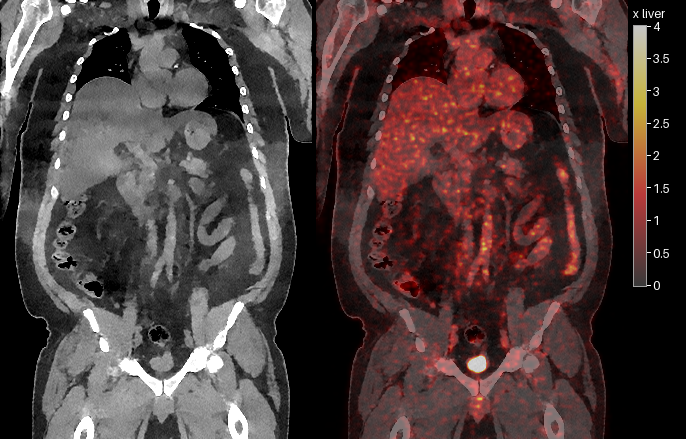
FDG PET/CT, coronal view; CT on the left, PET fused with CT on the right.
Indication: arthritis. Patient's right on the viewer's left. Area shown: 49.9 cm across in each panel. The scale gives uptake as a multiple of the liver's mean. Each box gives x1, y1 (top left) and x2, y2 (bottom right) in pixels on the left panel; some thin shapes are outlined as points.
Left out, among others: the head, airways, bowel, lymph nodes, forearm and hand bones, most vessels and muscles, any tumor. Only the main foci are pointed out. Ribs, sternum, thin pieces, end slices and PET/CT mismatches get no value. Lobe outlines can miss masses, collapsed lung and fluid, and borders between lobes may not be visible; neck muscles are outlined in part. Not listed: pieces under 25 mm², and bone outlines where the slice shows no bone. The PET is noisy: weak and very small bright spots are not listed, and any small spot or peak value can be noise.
The plane lies in the middle of the trunk.
On this slice:
Urinary bladder: x1=149 y1=356 x2=172 y2=372; peak over 4 x liver, where the scale ends
Liver: x1=60 y1=76 x2=206 y2=199; here 1.0 times the whole liver's mean
Left lower lobe: x1=216 y1=99 x2=242 y2=119 and x1=200 y1=103 x2=206 y2=105
Right middle lobe: x1=77 y1=59 x2=129 y2=88; mean uptake 0.4 times the liver's
Left upper lobe: x1=182 y1=25 x2=238 y2=104; mean uptake 0.3 times the liver's
Right upper lobe: x1=86 y1=28 x2=130 y2=64; mean uptake 0.3 times the liver's
Pancreas: x1=136 y1=165 x2=154 y2=195 and x1=184 y1=158 x2=210 y2=177; mean uptake 0.8 times the liver's
Stomach: x1=184 y1=115 x2=214 y2=149; mean uptake 1.0 times the liver's; in or next to it: peak uptake 2.3 times the liver's mean
Left thyroid lobe: x1=159 y1=0 x2=167 y2=15; mean uptake 1.2 times the liver's
Right thyroid lobe: x1=140 y1=0 x2=146 y2=14
Myocardium: outline 186,66 192,66 203,73 207,83 207,90 201,103 193,107 175,107 169,100 169,95 174,100 187,103 194,100 200,93 200,80 195,74 174,75 176,70; mean uptake 0.9 times the liver's
Right atrium: x1=131 y1=74 x2=164 y2=107; mean uptake 0.9 times the liver's
Left ventricle: x1=165 y1=74 x2=199 y2=102; mean uptake 1.2 times the liver's
Aorta: x1=138 y1=35 x2=165 y2=83 and x1=163 y1=208 x2=176 y2=258; mean uptake 1.1 times the liver's
Left common iliac artery: x1=167 y1=259 x2=171 y2=282
Left iliac artery: x1=183 y1=329 x2=189 y2=334
Right common iliac artery: x1=150 y1=259 x2=164 y2=287
Right iliac artery: x1=135 y1=325 x2=142 y2=332
Left external iliac vein: x1=183 y1=334 x2=192 y2=347; mean uptake 1.3 times the liver's
Right external iliac vein: x1=133 y1=333 x2=142 y2=347
Inferior vena cava: x1=147 y1=220 x2=156 y2=253 and x1=157 y1=109 x2=160 y2=113
Portal and splenic vein: outline 126,141 139,143 144,152 148,154 148,157 153,159 156,167 152,168 143,164 126,147 124,143 and x1=179 y1=160 x2=185 y2=165; mean uptake 0.8 times the liver's
Pulmonary artery: x1=158 y1=48 x2=175 y2=65; mean uptake 1.1 times the liver's
Left gluteus medius: x1=237 y1=323 x2=262 y2=353; mean uptake 0.3 times the liver's
Right gluteus medius: x1=62 y1=343 x2=73 y2=354
Left gluteus minimus: x1=229 y1=315 x2=245 y2=359; mean uptake 0.3 times the liver's
Right gluteus minimus: x1=82 y1=321 x2=93 y2=348
Left iliopsoas: x1=191 y1=291 x2=231 y2=343 and x1=224 y1=364 x2=236 y2=397; mean uptake 0.3 times the liver's
Right iliopsoas: x1=96 y1=306 x2=134 y2=355 and x1=88 y1=374 x2=106 y2=402; mean uptake 0.3 times the liver's
Left acetabulum and pubic bone: outline 201,348 207,350 204,367 197,370 187,370 171,393 169,395 166,394 164,389 165,379 182,368 190,354 194,352 194,349; mean uptake 0.6 times the liver's
Left ilium: outline 238,301 242,303 242,308 235,315 234,322 226,330 223,344 215,347 214,340 225,328 231,311; mean uptake 0.6 times the liver's
Right hip bone: outline 123,359 137,361 147,374 159,379 160,393 156,394 139,375 132,374 121,367; mean uptake 0.6 times the liver's
Right ilium: x1=83 y1=309 x2=97 y2=332 and x1=99 y1=338 x2=107 y2=350; mean uptake 0.4 times the liver's
Right clavicle: x1=66 y1=0 x2=74 y2=2
Left femur: x1=229 y1=403 x2=248 y2=438 and x1=208 y1=353 x2=221 y2=372; mean uptake 0.3 times the liver's
Right femur: x1=73 y1=415 x2=93 y2=438; mean uptake 0.2 times the liver's
Left humerus: x1=255 y1=0 x2=285 y2=24; mean uptake 0.4 times the liver's
Right humerus: outline 23,0 50,0 51,14 50,18 44,19 37,26 31,43 17,66 8,93 4,95 4,90 2,89 4,88 7,45 23,14 21,9; mean uptake 0.5 times the liver's
Left scapula: x1=236 y1=0 x2=245 y2=7
Right scapula: x1=61 y1=3 x2=69 y2=13
Right ribs: x1=104 y1=28 x2=117 y2=34 and x1=89 y1=39 x2=95 y2=44 and x1=77 y1=58 x2=82 y2=64 and x1=70 y1=75 x2=76 y2=82 and x1=65 y1=94 x2=70 y2=100 and x1=63 y1=111 x2=68 y2=119 and x1=60 y1=130 x2=64 y2=140 and x1=54 y1=158 x2=59 y2=167 and x1=51 y1=186 x2=57 y2=197
Left ribs: x1=190 y1=24 x2=201 y2=28 and x1=212 y1=31 x2=219 y2=38 and x1=226 y1=49 x2=231 y2=54 and x1=232 y1=66 x2=237 y2=74 and x1=240 y1=88 x2=245 y2=94 and x1=242 y1=105 x2=248 y2=113 and x1=247 y1=124 x2=251 y2=133 and x1=252 y1=146 x2=257 y2=157 and x1=261 y1=178 x2=264 y2=187 and x1=266 y1=216 x2=268 y2=219